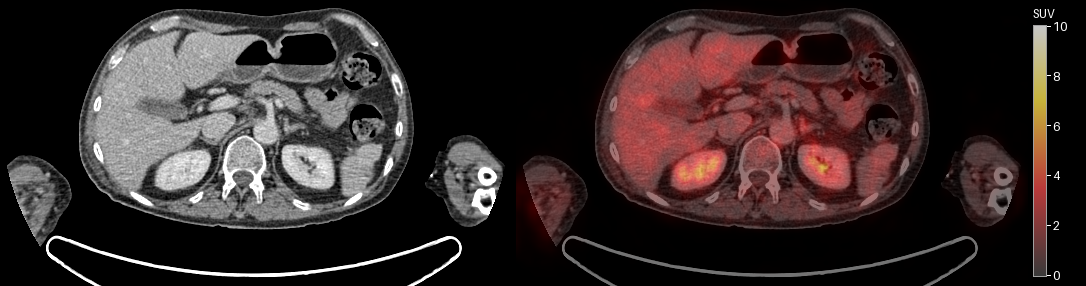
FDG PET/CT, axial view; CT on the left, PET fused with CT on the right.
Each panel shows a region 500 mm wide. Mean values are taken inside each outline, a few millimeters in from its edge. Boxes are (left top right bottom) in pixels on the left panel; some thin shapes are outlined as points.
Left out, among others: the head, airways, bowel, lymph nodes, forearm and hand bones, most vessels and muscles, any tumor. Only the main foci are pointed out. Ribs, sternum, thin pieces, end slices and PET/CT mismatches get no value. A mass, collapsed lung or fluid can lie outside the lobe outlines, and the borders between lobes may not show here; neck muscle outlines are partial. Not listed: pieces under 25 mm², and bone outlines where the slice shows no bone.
Abdomen.
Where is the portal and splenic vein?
At (211 95 239 108) and (274 98 283 107).
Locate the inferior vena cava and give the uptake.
At (201 112 234 139); SUVmean about 1.9.
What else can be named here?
Spleen: (341 143 382 196); SUVmean about 1.8
Right ribs: (111 55 120 67) and (94 97 100 110) and (94 143 102 161) and (131 192 147 203) and (189 192 202 202)
Liver: (95 32 259 188); SUVmean about 2.4
Stomach: (223 32 336 82); SUVmean about 0.8
Aorta: (254 120 277 144); SUVmean about 2.2
Left deep back muscles: (248 194 299 219); SUVmean about 1.1
Right kidney: (155 149 210 190); SUVmean about 4.0
Right deep back muscles: (188 192 236 216); SUVmean about 0.9
Left adrenal gland: (284 118 303 133)
Left ribs: (392 75 402 93) and (397 122 400 134) and (385 158 391 174) and (346 192 360 204) and (293 200 306 208)
Right adrenal gland: (201 137 219 144)
Vertebra: (223 135 265 202); SUVmean about 1.8
Left kidney: (281 145 334 188); SUVmean about 3.0
Pancreas: (244 80 302 113); SUVmean about 1.6
Gallbladder: (135 97 187 117); SUVmean about 1.9
Increased uptake in or close to the left kidney lies at (292 155 312 174); peak SUV 6.4 in this picture. Increased uptake in or close to the right kidney lies at (162 156 202 181); peak SUV 6.0 in this picture.